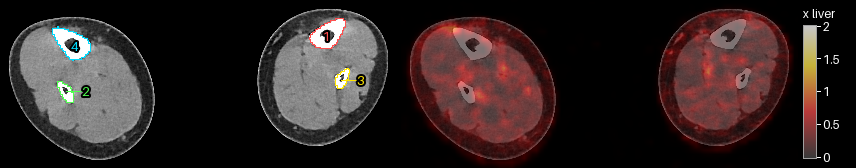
FDG PET/CT, axial view; left: CT; right: fused PET/CT.
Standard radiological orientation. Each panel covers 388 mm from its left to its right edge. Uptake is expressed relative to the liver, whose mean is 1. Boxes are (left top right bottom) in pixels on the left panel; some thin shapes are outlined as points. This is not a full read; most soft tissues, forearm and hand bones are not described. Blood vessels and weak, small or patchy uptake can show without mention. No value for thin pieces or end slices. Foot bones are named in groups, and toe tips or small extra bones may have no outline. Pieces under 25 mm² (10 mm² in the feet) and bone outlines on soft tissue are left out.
Lower legs.
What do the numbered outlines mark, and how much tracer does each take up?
1: left tibia, mean uptake 0.1 times the liver's
2: right fibula
3: left fibula
4: right tibia, mean uptake 0.1 times the liver's